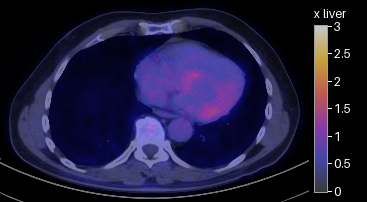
18F-FDG PET/CT, axial view; fused image.
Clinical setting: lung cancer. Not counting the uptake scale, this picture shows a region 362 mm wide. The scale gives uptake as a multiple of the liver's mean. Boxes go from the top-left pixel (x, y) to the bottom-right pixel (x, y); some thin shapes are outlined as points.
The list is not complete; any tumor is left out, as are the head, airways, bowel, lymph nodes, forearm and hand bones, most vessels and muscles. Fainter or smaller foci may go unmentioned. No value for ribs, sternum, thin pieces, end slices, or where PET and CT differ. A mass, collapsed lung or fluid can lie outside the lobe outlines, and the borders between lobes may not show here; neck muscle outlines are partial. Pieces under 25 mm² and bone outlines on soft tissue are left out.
Thoracic level.
The lower lobe of the left lung is at (176, 85) to (266, 166), about 0.3 x liver. Lower lobe of the right lung, (49, 67) to (150, 165), about 0.3 x liver. The middle lobe of the right lung is at (67, 35) to (165, 93), about 0.2 x liver. The upper lobe of the left lung is at outline (199, 29) (220, 31) (241, 43) (257, 63) (264, 86) (259, 84) (244, 89) (247, 72) (238, 62) (200, 38) (184, 34), about 0.2 x liver. The heart muscle is at outline (216, 58) (235, 63) (243, 74) (244, 84) (238, 99) (229, 110) (214, 119) (202, 120) (196, 116) (196, 112) (212, 111) (231, 96) (236, 85) (235, 74) (224, 64) (216, 64) (197, 76) (183, 74). Left atrium (167, 91) to (195, 112): about 0.7 x liver. Right atrium (134, 54) to (171, 102): about 0.7 x liver. Left ventricle, (179, 65) to (235, 112), about 0.8 x liver. The right ventricle is at (164, 43) to (217, 75), about 0.7 x liver. Aorta, (169, 117) to (192, 142), about 0.7 x liver. The left paraspinal muscles are at (154, 163) to (197, 180), about 0.3 x liver. The right paraspinal muscles are at (109, 162) to (146, 179), about 0.3 x liver. Sternum: (143, 23) to (173, 34). Vertebrae (parts of two levels) at (134, 118) to (165, 156) and (136, 156) to (167, 166). The right ribs are at (86, 36) to (101, 46) and (54, 62) to (66, 81) and (45, 92) to (50, 109) and (43, 117) to (48, 132) and (46, 139) to (54, 152) and (106, 141) to (135, 167) and (61, 159) to (85, 172). Left ribs at (246, 46) to (260, 65) and (266, 80) to (271, 95) and (265, 105) to (270, 119) and (256, 128) to (264, 143) and (164, 141) to (187, 166) and (215, 156) to (243, 172).